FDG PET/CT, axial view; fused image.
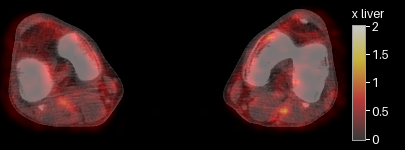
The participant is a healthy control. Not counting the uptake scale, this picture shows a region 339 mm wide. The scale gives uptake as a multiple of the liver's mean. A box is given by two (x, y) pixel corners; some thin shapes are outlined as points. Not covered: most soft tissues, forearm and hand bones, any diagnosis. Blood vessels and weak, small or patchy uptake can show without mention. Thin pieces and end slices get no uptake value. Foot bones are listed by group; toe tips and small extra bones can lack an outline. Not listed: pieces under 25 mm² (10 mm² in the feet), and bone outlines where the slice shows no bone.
Knee region.
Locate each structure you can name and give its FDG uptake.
Anatomy and uptake:
- Left femur: (244, 30)-(328, 105); mean uptake 0.2 times the liver's
- Right femur: (56, 32)-(100, 81) and (17, 57)-(52, 102); mean uptake 0.2 times the liver's
- Left patella: (300, 17)-(307, 23)